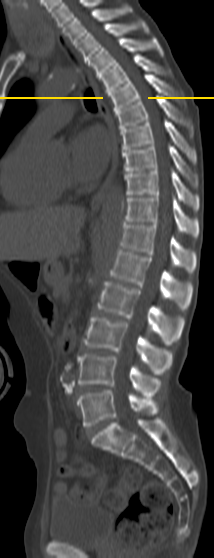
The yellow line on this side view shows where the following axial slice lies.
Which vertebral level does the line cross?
The line runs through the body of T6.
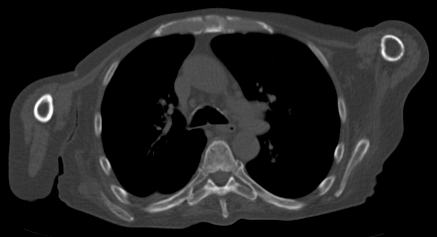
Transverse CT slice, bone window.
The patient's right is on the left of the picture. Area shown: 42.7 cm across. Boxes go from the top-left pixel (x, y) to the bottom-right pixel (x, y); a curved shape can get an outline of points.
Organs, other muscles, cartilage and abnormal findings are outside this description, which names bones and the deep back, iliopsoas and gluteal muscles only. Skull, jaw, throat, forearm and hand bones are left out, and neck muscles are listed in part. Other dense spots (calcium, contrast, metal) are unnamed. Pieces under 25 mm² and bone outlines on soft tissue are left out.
| Structure | Location |
|---|---|
| T6 vertebra | (203, 140) to (236, 173) and (220, 198) to (228, 217) |
| part of T7 | outline (231, 177) (250, 189) (256, 197) (249, 199) (231, 190) (225, 193) (212, 191) (198, 202) (188, 202) (206, 181) (211, 180) (215, 186) (222, 188) |
| left 2nd rib | (259, 21) to (273, 33) |
| left 3rd rib | (308, 44) to (328, 68) |
| left 4th rib | (339, 98) to (345, 122) |
| left 5th rib | (334, 143) to (342, 162) |
| left 6th rib | (319, 177) to (333, 194) |
| left 7th rib | outline (240, 163) (245, 174) (259, 186) (275, 197) (298, 201) (301, 207) (279, 207) (262, 199) (236, 176) |
| right 2nd rib | (152, 24) to (165, 36) |
| right 3rd rib | (103, 63) to (117, 85) |
| right 4th rib | (95, 114) to (101, 136) |
| right 5th rib | (100, 157) to (110, 174) |
| right 6th rib | (111, 186) to (130, 203) |
| right 7th rib | outline (200, 169) (205, 177) (186, 199) (165, 210) (148, 210) (151, 204) (167, 200) (182, 190) (197, 176) |
| sternum | (193, 16) to (232, 33) |
| left humerus | (380, 34) to (404, 61) |
| right humerus | (33, 93) to (53, 121) |
| left scapula | outline (362, 137) (367, 138) (368, 147) (351, 168) (341, 192) (337, 195) (335, 193) (354, 147) |
| right scapula | (106, 199) to (132, 220) |
| left deep back muscles | (228, 195) to (258, 211) |
| right deep back muscles | (188, 197) to (218, 213) |